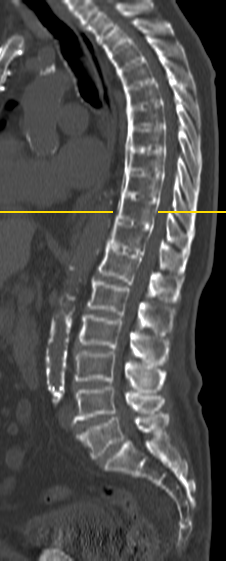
Sagittal CT along the spine; the yellow line, broken over the vertebra, marks the level of the next picture.
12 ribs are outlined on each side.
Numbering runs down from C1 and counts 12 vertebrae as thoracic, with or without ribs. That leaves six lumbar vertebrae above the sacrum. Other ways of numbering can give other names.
The line runs through the body of T11.
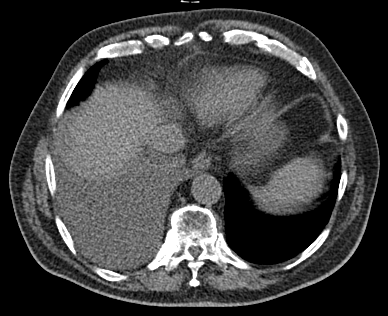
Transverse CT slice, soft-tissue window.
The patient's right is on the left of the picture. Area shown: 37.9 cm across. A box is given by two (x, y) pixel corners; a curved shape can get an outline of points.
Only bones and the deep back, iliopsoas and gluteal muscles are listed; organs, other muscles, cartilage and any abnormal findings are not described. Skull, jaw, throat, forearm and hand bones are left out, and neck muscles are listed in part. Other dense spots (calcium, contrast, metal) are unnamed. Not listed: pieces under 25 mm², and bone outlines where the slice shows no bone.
[{"structure": "part of T10", "location": "(187, 262)-(203, 286)"}, {"structure": "T11 vertebra", "location": "(166, 207)-(219, 269)"}, {"structure": "left 7th rib", "location": "(297, 57)-(315, 79)"}, {"structure": "left 8th rib", "location": "(337, 116)-(345, 139)"}, {"structure": "left 9th rib", "location": "(339, 173)-(345, 199)"}, {"structure": "left 10th rib", "location": "(283, 231)-(327, 269)"}, {"structure": "left 11th rib", "location": "outline (221, 236) (228, 250) (247, 267) (239, 267) (225, 261) (216, 251) (216, 244)"}, {"structure": "right 7th rib", "location": "(57, 69)-(81, 116)"}, {"structure": "right 8th rib", "location": "(46, 157)-(54, 195)"}, {"structure": "right 9th rib", "location": "(57, 219)-(74, 253)"}, {"structure": "right 10th rib", "location": "(97, 270)-(125, 279)"}, {"structure": "right 11th rib", "location": "(149, 246)-(174, 269)"}, {"structure": "left deep back muscles", "location": "(200, 265)-(256, 289)"}, {"structure": "right deep back muscles", "location": "(140, 266)-(187, 289)"}]